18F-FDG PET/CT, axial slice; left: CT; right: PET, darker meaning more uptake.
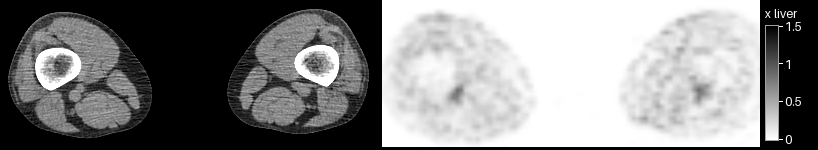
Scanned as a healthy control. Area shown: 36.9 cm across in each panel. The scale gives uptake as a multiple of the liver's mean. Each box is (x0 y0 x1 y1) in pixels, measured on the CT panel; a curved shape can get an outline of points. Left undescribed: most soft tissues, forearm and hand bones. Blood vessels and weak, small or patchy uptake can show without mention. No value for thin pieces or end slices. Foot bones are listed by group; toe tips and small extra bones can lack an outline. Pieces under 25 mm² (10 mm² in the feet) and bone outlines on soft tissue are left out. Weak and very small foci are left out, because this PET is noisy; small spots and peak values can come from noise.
The slice passes through the thighs.
| Structure | Location | Uptake |
|---|---|---|
| left femur | (294 45 338 86) | mean uptake 0.2 times the liver's |
| right femur | (35 48 81 89) | mean uptake 0.1 times the liver's |